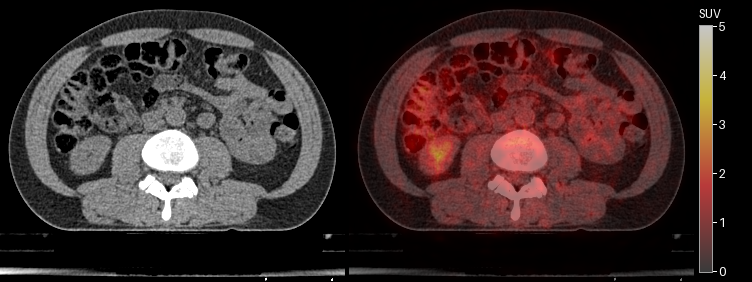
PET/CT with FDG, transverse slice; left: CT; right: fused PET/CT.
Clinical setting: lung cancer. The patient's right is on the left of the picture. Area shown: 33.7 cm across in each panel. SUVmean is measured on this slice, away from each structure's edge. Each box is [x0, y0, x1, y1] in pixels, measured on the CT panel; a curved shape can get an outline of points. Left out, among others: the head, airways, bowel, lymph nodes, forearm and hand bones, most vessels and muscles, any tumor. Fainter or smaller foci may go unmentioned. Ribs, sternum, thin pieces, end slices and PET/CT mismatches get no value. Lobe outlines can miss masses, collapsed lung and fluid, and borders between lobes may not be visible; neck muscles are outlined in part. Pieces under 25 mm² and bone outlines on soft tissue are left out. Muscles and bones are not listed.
Abdominal level.
Right kidney, [71, 136, 110, 174], SUVmean 1.9. The aorta is at [166, 107, 185, 124], SUVmean 1.3. The inferior vena cava is at [145, 119, 162, 129].